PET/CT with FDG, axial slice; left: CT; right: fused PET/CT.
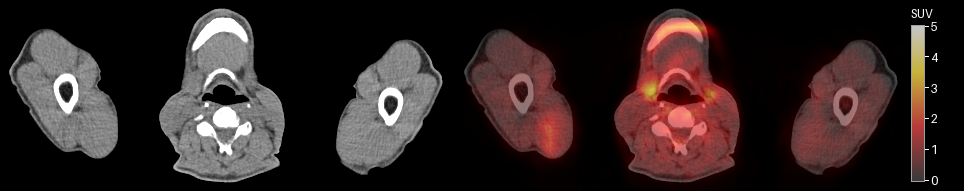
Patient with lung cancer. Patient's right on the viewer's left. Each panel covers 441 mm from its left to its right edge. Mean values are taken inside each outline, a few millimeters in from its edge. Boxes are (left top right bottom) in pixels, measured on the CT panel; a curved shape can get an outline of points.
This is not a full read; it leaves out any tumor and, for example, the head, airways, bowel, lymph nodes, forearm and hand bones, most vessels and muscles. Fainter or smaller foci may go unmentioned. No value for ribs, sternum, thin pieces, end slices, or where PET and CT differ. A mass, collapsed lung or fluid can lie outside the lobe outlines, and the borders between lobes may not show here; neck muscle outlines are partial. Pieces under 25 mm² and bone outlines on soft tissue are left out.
Level of the middle cervical spine.
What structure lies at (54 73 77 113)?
Right humerus, SUVmean about 0.5.
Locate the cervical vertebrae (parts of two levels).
At (213 107 235 126) and (235 121 251 137) and (199 123 215 134) and (198 126 209 134) and (218 141 231 153).
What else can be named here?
Left humerus: (379 86 402 125); SUVmean about 0.7
A focus of increased uptake lies at the level of the middle of the neck, right of the midline, in front of the spine, at (188 82 201 98); peak SUV 3.6 in this picture. There is a focus of increased uptake at the level of the middle of the neck, over 4 cm in front of the spine, near the midline (peak SUV 3.0 in this picture), at (203 23 247 36). Focal uptake at the level of the middle of the neck, left of the midline, in front of the spine, at (252 91 258 96): peak SUV 2.7 in this picture.